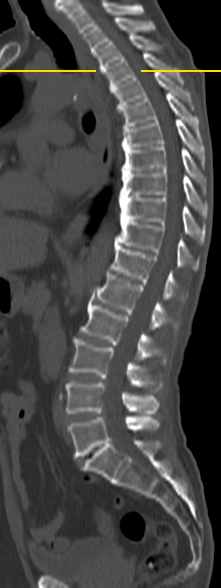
The yellow line on this side view shows where the following axial slice lies.
Level: T4.
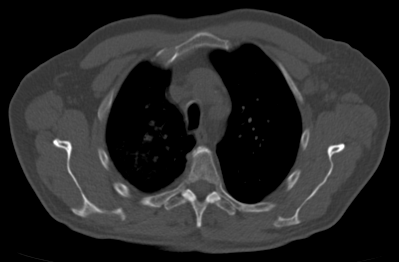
CT, axial slice, bone window.
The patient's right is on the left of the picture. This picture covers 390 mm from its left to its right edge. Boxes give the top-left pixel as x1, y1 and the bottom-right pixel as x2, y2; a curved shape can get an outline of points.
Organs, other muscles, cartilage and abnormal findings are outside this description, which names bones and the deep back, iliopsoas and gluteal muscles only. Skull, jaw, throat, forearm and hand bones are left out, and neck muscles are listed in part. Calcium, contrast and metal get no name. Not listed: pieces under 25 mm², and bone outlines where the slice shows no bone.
T4 vertebra at x1=188 y1=148 x2=218 y2=183 and x1=188 y1=199 x2=205 y2=226. Part of T5 at x1=205 y1=191 x2=234 y2=213 and x1=165 y1=190 x2=194 y2=209. The left 2nd rib is at x1=279 y1=63 x2=301 y2=102. Left 3rd rib: x1=301 y1=129 x2=309 y2=148. Left 4th rib at x1=287 y1=171 x2=300 y2=190. Left 5th rib: outline 219,181 222,189 240,203 253,205 263,202 273,205 270,209 258,212 237,209 217,189. Right 2nd rib: x1=97 y1=91 x2=112 y2=119. Right 3rd rib: x1=99 y1=149 x2=107 y2=169. Right 4th rib: x1=114 y1=183 x2=129 y2=196. The right 5th rib is at outline 184,180 185,183 181,190 158,207 142,202 147,197 177,188. Sternum at x1=174 y1=31 x2=227 y2=57. The left scapula is at outline 339,143 344,148 332,156 330,174 300,209 299,221 275,224 278,217 290,217 324,178 330,167 327,149 330,145. The right scapula is at outline 55,139 71,143 70,169 87,198 108,211 121,207 126,216 124,220 116,214 80,216 73,211 82,199 67,170 66,152 54,145. Left deep back muscles at x1=205 y1=206 x2=232 y2=229. The right deep back muscles are at x1=162 y1=205 x2=192 y2=227.